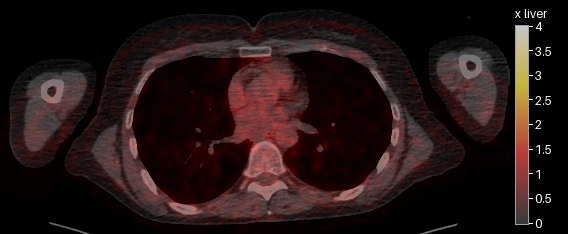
FDG PET/CT, axial view; PET fused with CT.
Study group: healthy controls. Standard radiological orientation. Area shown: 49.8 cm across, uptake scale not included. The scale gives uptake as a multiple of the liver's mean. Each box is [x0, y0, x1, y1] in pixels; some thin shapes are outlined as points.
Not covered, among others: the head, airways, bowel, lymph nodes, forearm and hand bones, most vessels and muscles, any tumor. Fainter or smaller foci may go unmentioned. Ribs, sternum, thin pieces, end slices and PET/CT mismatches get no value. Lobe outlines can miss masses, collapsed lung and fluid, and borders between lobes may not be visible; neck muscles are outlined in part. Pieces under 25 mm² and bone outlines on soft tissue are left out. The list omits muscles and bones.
Thoracic level.
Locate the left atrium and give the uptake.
At [236, 105, 289, 136]; about 0.8 x liver.
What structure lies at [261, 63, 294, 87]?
Right ventricle, about 0.6 x liver.
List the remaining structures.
Lower lobe of the right lung: [133, 100, 250, 204]; about 0.2 x liver
Aorta: [246, 77, 275, 106] and [276, 127, 298, 149]; about 0.8 x liver
Right atrium: [226, 72, 245, 107]; about 0.8 x liver
Upper lobe of the right lung: [190, 57, 250, 73]
Middle lobe of the right lung: [139, 61, 232, 126]; about 0.2 x liver
Lower lobe of the left lung: [285, 91, 391, 190]; about 0.2 x liver
Upper lobe of the left lung: [290, 51, 381, 119]; about 0.1 x liver